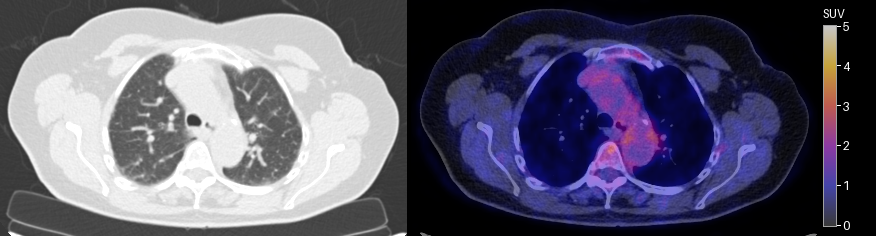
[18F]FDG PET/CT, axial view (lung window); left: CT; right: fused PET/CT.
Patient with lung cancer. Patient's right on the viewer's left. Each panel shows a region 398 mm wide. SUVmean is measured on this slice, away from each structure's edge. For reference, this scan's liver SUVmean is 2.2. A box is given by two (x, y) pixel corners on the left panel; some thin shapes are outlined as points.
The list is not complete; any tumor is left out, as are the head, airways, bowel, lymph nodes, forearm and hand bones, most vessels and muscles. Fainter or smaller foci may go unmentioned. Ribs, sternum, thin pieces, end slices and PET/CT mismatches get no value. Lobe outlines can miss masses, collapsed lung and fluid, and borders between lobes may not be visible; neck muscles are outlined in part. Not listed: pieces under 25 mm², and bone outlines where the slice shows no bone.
Thoracic level.
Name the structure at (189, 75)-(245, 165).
Aorta, SUVmean 1.7, below the liver.
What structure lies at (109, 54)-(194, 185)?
Right upper lobe, SUVmean 0.6, well below the liver.
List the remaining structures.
Left deep back muscles: (203, 186)-(234, 204); SUVmean 0.7
Left upper lobe: (223, 66)-(302, 185); SUVmean 0.6, well below the liver
Right deep back muscles: (161, 188)-(192, 204); SUVmean 0.9
Right ribs: (115, 61)-(142, 96) and (103, 128)-(108, 150) and (104, 155)-(114, 171) and (160, 165)-(181, 187) and (116, 178)-(135, 190)
Left ribs: (275, 73)-(292, 105) and (303, 126)-(308, 144) and (298, 152)-(306, 165) and (284, 169)-(297, 184) and outline (215, 173) (220, 178) (239, 185) (269, 188) (271, 190) (265, 193) (236, 191) (217, 179)
Left lower lobe: (223, 169)-(235, 181)
Right scapula: outline (67, 122) (71, 122) (81, 129) (80, 152) (107, 187) (107, 194) (103, 193) (102, 184) (96, 174) (79, 155) (77, 136) (67, 128)
Vertebra: (181, 141)-(212, 170) and outline (181, 177) (188, 178) (195, 183) (200, 183) (210, 177) (214, 178) (214, 182) (200, 192) (197, 207) (194, 208) (195, 192) (188, 185) (176, 184); SUVmean 2.0
Left scapula: outline (339, 144) (343, 145) (343, 148) (330, 157) (328, 167) (323, 175) (295, 197) (292, 207) (285, 208) (287, 202) (300, 189) (322, 173) (326, 166) (329, 147)
Sternum: (186, 44)-(241, 66)